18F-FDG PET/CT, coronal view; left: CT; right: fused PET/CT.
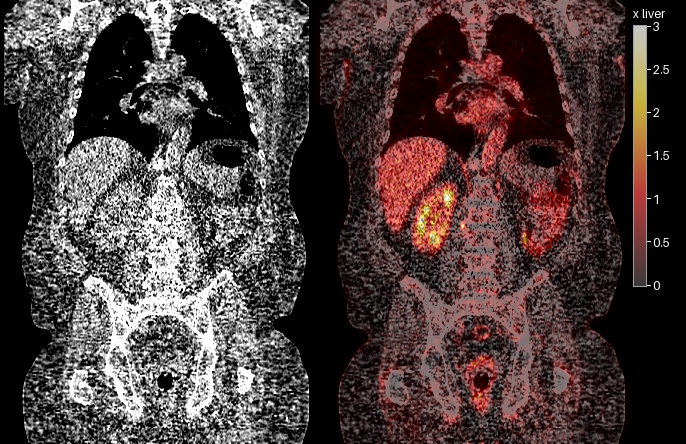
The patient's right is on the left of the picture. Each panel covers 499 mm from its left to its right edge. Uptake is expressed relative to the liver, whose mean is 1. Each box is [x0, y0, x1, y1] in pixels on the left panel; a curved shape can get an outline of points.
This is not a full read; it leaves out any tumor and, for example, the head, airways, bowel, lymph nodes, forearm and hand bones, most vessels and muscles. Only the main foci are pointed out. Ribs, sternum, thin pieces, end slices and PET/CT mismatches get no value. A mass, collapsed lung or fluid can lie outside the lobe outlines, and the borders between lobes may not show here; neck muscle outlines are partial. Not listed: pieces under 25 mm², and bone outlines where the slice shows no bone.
The plane lies in the middle of the trunk.
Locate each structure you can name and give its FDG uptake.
[{"structure": "left adrenal gland", "location": "[185, 189, 188, 194]"}, {"structure": "left kidney", "location": "[213, 224, 224, 245] and [204, 211, 207, 214]", "uptake": "mean uptake 0.5 times the liver's"}, {"structure": "right kidney", "location": "[94, 183, 140, 251]", "uptake": "mean uptake 1.6 times the liver's"}, {"structure": "liver", "location": "[65, 138, 129, 231]", "uptake": "mean uptake on this slice 1.0 times the whole liver's mean"}, {"structure": "left lower lobe", "location": "[186, 81, 256, 151]", "uptake": "mean uptake 0.2 times the liver's"}, {"structure": "right lower lobe", "location": "[65, 95, 156, 162]", "uptake": "mean uptake 0.2 times the liver's"}, {"structure": "right middle lobe", "location": "[96, 95, 109, 97] and [89, 98, 94, 99]"}, {"structure": "left upper lobe", "location": "[169, 15, 238, 83]", "uptake": "mean uptake 0.2 times the liver's"}, {"structure": "right upper lobe", "location": "[80, 15, 153, 100]", "uptake": "mean uptake 0.2 times the liver's"}, {"structure": "spleen", "location": "[184, 151, 232, 197]", "uptake": "mean uptake 0.5 times the liver's"}, {"structure": "left atrium", "location": "[148, 103, 171, 118]"}, {"structure": "aorta", "location": "[165, 130, 187, 172] and [169, 56, 184, 72]", "uptake": "mean uptake 0.9 times the liver's"}, {"structure": "pulmonary artery", "location": "[184, 76, 206, 96]", "uptake": "mean uptake 0.8 times the liver's"}, {"structure": "left deep back muscles", "location": "[168, 0, 175, 2]"}, {"structure": "left gluteus maximus", "location": "[233, 402, 257, 443] and [252, 344, 260, 362]", "uptake": "mean uptake 0.2 times the liver's"}, {"structure": "right gluteus maximus", "location": "[78, 428, 83, 437]"}, {"structure": "left gluteus medius", "location": "[213, 283, 253, 364]", "uptake": "mean uptake 0.2 times the liver's"}, {"structure": "right gluteus medius", "location": "[70, 289, 101, 371]", "uptake": "mean uptake 0.2 times the liver's"}, {"structure": "left gluteus minimus", "location": "[221, 347, 224, 352]"}, {"structure": "right gluteus minimus", "location": "[96, 324, 110, 365]"}, {"structure": "left psoas", "location": "[180, 211, 199, 277]", "uptake": "mean uptake 0.2 times the liver's"}, {"structure": "right psoas", "location": "[124, 208, 146, 288]", "uptake": "mean uptake 0.2 times the liver's"}, {"structure": "left ilium and ischium", "location": "outline 224,270 231,271 231,277 222,286 219,286 209,299 209,320 213,349 216,356 211,377 213,382 212,395 210,401 200,408 196,414 190,414 187,409 187,402 193,395 196,365 203,343 202,338 192,329 198,307 197,297 210,281", "uptake": "mean uptake 0.3 times the liver's"}, {"structure": "right ilium, acetabulum and ischium", "location": "outline 90,275 100,278 112,290 118,301 121,302 122,300 123,302 126,323 131,328 123,345 129,363 132,389 135,398 142,406 140,414 136,418 127,412 125,404 118,398 115,382 105,370 106,356 112,337 113,321 108,311 107,302 96,294 92,288 83,283", "uptake": "mean uptake 0.3 times the liver's"}, {"structure": "sacrum", "location": "[124, 296, 197, 327]", "uptake": "mean uptake 0.4 times the liver's"}, {"structure": "left femur", "location": "[237, 368, 252, 393]", "uptake": "mean uptake 0.1 times the liver's"}, {"structure": "right femur", "location": "[69, 369, 92, 405]", "uptake": "mean uptake 0.1 times the liver's"}, {"structure": "left scapula", "location": "outline 240,0 251,0 249,14 253,21 260,23 261,31 259,36 254,36 252,33 249,19 243,10 228,2", "uptake": "mean uptake 0.3 times the liver's"}, {"structure": "right scapula", "location": "outline 71,0 91,1 91,3 75,13 72,27 69,30 65,30 60,27 60,21 69,15", "uptake": "mean uptake 0.3 times the liver's"}, {"structure": "vertebrae (parts of 9 levels)", "location": "[135, 0, 171, 9] and [146, 9, 177, 27] and [153, 28, 169, 41] and [157, 42, 167, 56] and [153, 183, 176, 200] and [149, 207, 180, 223] and [149, 229, 178, 248] and [147, 254, 178, 272] and [143, 275, 184, 294]", "uptake": "mean uptake 0.5 times the liver's"}, {"structure": "right ribs", "location": "[135, 10, 144, 17] and [100, 21, 110, 27] and [88, 38, 93, 44] and [82, 53, 87, 61] and [78, 70, 83, 78] and [74, 89, 81, 97] and [70, 107, 75, 116] and [68, 130, 72, 141] and [58, 158, 64, 166] and [59, 182, 62, 189] and [62, 207, 65, 211]"}, {"structure": "left ribs", "location": "[180, 7, 194, 14] and [197, 12, 215, 21] and [224, 32, 231, 39] and [232, 47, 237, 56] and [238, 64, 243, 72] and [243, 84, 248, 93] and [246, 101, 251, 112] and [250, 123, 255, 134] and [258, 149, 263, 159] and [260, 179, 264, 187] and [257, 207, 259, 213]"}]
Increased uptake in or close to the left kidney lies at [207, 234, 209, 241]; peak uptake 2.5 times the liver's mean. Increased uptake in or close to the right kidney lies at [102, 215, 108, 236], [113, 233, 121, 242] and [127, 192, 135, 204]; brightest of these: peak above 3 times the liver's mean, the top of the scale.